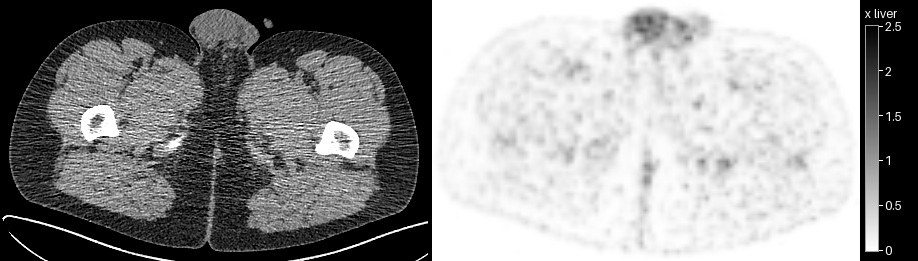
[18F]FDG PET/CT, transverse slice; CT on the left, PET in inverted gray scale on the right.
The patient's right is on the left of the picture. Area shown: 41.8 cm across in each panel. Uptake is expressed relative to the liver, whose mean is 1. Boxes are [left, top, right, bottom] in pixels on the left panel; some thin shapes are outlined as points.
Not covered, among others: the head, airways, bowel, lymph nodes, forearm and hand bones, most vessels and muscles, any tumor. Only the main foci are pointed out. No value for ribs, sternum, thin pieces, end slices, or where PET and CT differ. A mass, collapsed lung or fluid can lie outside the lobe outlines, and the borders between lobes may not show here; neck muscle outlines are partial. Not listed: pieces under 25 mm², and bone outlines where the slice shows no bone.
Pelvis.
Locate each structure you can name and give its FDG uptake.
Outlined structures:
- Left gluteus maximus: [253, 171, 373, 229]; mean uptake 0.2 times the liver's
- Right gluteus maximus: [60, 153, 170, 217]; mean uptake 0.2 times the liver's
- Left inferior pubic (ischiopubic) ramus and ischium: [250, 145, 259, 155]
- Right inferior pubic (ischiopubic) ramus and ischium: [167, 133, 184, 150]
- Left femur: [315, 121, 358, 157]; mean uptake 0.3 times the liver's
- Right femur: [80, 105, 119, 140]; mean uptake 0.3 times the liver's